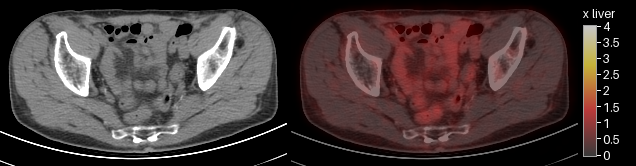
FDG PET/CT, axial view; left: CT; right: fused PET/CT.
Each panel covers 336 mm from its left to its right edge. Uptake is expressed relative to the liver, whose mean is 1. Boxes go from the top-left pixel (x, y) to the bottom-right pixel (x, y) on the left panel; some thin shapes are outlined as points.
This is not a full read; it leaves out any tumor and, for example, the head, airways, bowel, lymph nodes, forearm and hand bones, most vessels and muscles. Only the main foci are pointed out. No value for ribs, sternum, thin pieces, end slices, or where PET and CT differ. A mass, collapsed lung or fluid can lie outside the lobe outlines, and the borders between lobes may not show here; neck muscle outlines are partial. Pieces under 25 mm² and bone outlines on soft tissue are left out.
The slice passes through the pelvis.
Structures:
- Left iliac artery: (183, 38) to (188, 47)
- Right external iliac artery: (94, 30) to (104, 38)
- Left external iliac vein: (179, 44) to (188, 58)
- Right iliac vein: (100, 37) to (105, 46)
- Left gluteus maximus: (179, 89) to (258, 138); mean uptake 0.2 times the liver's
- Right gluteus maximus: (21, 90) to (111, 141); mean uptake 0.3 times the liver's
- Left gluteus medius: outline (252, 26) (260, 29) (269, 43) (269, 63) (263, 82) (256, 88) (212, 99) (225, 81) (252, 55); mean uptake 0.3 times the liver's
- Right gluteus medius: (14, 37) to (49, 96); mean uptake 0.3 times the liver's
- Left gluteus minimus: outline (244, 25) (252, 27) (249, 52) (238, 68) (226, 80) (218, 83) (238, 48) (239, 31); mean uptake 0.2 times the liver's
- Right gluteus minimus: outline (39, 32) (45, 35) (47, 57) (65, 88) (48, 80) (34, 58) (33, 45); mean uptake 0.3 times the liver's
- Left iliopsoas: (187, 15) to (230, 54); mean uptake 0.3 times the liver's
- Right iliopsoas: (51, 19) to (97, 56); mean uptake 0.3 times the liver's
- Left ilium: (197, 28) to (235, 90); mean uptake 0.4 times the liver's
- Right ilium: (54, 32) to (90, 96); mean uptake 0.3 times the liver's
- Sacrum: (112, 125) to (177, 142); mean uptake 0.3 times the liver's